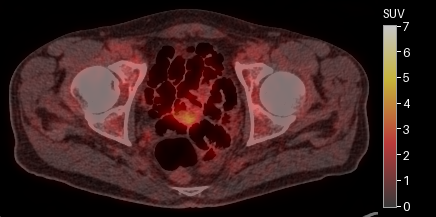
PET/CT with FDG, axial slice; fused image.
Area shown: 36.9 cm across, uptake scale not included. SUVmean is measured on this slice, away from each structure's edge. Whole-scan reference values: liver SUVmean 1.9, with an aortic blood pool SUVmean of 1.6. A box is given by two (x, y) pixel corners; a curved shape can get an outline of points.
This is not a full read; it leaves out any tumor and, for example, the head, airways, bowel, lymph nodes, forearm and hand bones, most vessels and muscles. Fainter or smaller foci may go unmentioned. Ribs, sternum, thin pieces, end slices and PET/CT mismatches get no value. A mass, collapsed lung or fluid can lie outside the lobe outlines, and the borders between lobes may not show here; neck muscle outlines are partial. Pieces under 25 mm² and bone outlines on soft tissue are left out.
Pelvic level.
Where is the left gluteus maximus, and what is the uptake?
Outline (337, 143) (346, 145) (345, 156) (339, 162) (291, 171) (245, 190) (223, 190) (230, 178) (272, 155); SUVmean about 0.6.
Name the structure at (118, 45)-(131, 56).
Right external iliac or femoral vein.
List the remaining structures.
Left femur: (259, 70)-(305, 116); SUVmean about 0.4
Right hip bone around the acetabulum: (86, 60)-(146, 145); SUVmean about 1.3
Left hip bone around the acetabulum: (235, 61)-(294, 145); SUVmean about 1.3
Sacrum: (177, 186)-(205, 194)
Right gluteus medius: (20, 86)-(56, 134); SUVmean about 0.8
Left gluteus minimus: outline (326, 81) (330, 81) (331, 86) (330, 105) (322, 117) (308, 127) (301, 128) (301, 123) (323, 96)
Right iliopsoas: (64, 40)-(111, 60); SUVmean about 0.7
Right femur: (70, 65)-(120, 113); SUVmean about 0.5
Right gluteus minimus: (46, 91)-(77, 124)
Right external iliac or femoral artery: (109, 40)-(119, 50)
Left external iliac or femoral artery: (260, 43)-(270, 53)
Left external iliac or femoral vein: (246, 46)-(260, 60)
Left gluteus medius: (315, 120)-(337, 144)
Left iliopsoas: (269, 43)-(313, 67); SUVmean about 0.8
Right gluteus maximus: outline (35, 138) (91, 149) (153, 180) (165, 189) (165, 194) (150, 196) (50, 164) (35, 148); SUVmean about 0.6